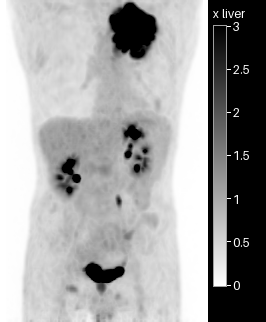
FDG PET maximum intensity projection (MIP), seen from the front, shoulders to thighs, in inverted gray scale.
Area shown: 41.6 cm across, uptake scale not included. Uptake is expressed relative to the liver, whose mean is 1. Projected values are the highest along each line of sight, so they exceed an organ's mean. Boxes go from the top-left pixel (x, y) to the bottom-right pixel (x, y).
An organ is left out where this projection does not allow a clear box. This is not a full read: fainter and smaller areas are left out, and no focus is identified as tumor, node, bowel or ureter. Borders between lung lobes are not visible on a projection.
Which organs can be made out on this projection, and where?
Visible uptake, head to foot:
- Spleen: (124, 114) to (168, 162); around 0.9 on the scale as projected
- Left kidney: (118, 119) to (152, 180); peak above the display maximum of 3 x liver
- Right kidney: (51, 154) to (79, 200); peak above the display maximum of 3 x liver
- Bladder: (81, 261) to (125, 285); peak above the display maximum of 3 x liver
An area of increased uptake lies in the chest, left of the midline, covering (107, 1) to (158, 60); peak above the display maximum of 3 x liver.
Further areas of uptake project over the abdomen or pelvis at (97, 283) to (104, 292) and (115, 196) to (121, 205); highest among them: up to 2.8 x liver.